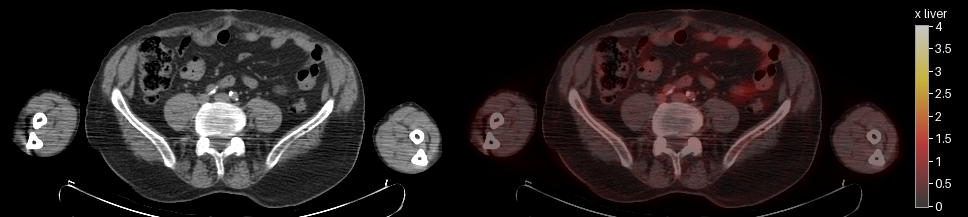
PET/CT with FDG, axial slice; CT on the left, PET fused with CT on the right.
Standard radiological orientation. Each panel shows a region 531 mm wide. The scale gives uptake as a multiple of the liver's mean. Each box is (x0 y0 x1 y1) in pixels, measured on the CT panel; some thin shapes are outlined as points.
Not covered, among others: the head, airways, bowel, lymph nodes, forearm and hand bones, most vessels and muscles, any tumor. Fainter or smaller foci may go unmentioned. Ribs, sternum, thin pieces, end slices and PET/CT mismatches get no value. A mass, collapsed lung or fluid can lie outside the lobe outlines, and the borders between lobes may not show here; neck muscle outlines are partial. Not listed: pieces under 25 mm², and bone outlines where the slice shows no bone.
Level of the iliac crests.
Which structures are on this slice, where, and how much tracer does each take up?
Structures:
- Left common iliac artery: (229 91 238 100)
- Right common iliac artery: (206 84 216 94)
- Left common iliac vein: (214 93 229 101)
- Right common iliac vein: (198 94 208 103)
- Left deep back muscles: (227 157 263 186); mean uptake 0.2 times the liver's
- Right deep back muscles: (177 152 214 185); mean uptake 0.2 times the liver's
- Left gluteus medius: (282 128 322 160)
- Right gluteus medius: outline 118,116 152,144 159,154 156,161 145,158 130,144 119,126; mean uptake 0.2 times the liver's
- Left psoas: (248 99 279 131); mean uptake 0.3 times the liver's
- Right psoas: (164 94 196 129); mean uptake 0.3 times the liver's
- Left ilium: outline 330,100 333,103 328,115 291,142 269,167 266,161 273,148 312,120
- Right ilium: outline 115,89 119,91 130,113 166,143 174,157 172,167 165,164 156,146 114,105 111,97; mean uptake 0.3 times the liver's
- Vertebrae (parts of two levels): (196 103 244 131) and (196 134 208 155) and (232 138 244 152) and outline 232,143 237,146 239,154 234,151 222,158 223,172 220,175 215,158 206,151 201,153 201,150 207,145 208,148 221,153